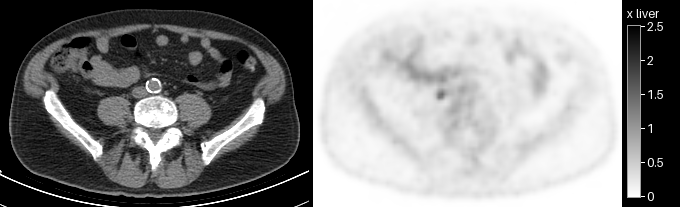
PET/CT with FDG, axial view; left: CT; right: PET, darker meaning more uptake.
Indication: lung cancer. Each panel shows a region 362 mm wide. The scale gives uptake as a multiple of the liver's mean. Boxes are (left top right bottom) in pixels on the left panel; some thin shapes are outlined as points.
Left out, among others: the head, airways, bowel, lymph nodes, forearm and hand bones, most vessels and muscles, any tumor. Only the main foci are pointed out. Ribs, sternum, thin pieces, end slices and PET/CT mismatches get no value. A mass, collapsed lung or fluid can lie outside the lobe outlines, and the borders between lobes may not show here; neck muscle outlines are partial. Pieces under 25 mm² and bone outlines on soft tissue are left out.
Level of the iliac crests.
| Structure | Location | Uptake |
|---|---|---|
| aorta | (147 79 159 90) | - |
| IVC | (133 87 145 96) | - |
| left paraspinal muscles | (160 149 200 186) | about 0.3 x liver |
| right paraspinal muscles | (102 142 148 185) | about 0.3 x liver |
| left gluteus medius | outline 252,129 257,130 257,133 249,142 236,149 224,152 225,148 | - |
| right gluteus medius | (58 127 83 149) | - |
| left psoas muscle | (177 94 208 126) | about 0.3 x liver |
| right psoas muscle | (99 97 129 125) | about 0.3 x liver |
| left iliac bone | outline 257,100 261,100 264,107 261,122 223,145 206,164 202,146 237,124 | about 0.4 x liver |
| right iliac bone | outline 47,91 54,93 71,120 98,143 101,149 99,156 95,159 47,110 44,102 | about 0.5 x liver |
| vertebrae (parts of two levels) | (134 97 176 127) and (166 128 180 143) and outline 139,133 144,133 154,146 165,136 175,140 174,145 158,154 159,160 154,168 150,162 149,151 136,141 | about 0.6 x liver |